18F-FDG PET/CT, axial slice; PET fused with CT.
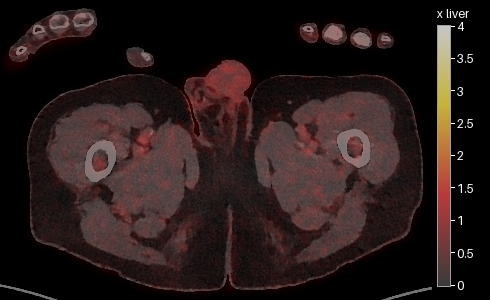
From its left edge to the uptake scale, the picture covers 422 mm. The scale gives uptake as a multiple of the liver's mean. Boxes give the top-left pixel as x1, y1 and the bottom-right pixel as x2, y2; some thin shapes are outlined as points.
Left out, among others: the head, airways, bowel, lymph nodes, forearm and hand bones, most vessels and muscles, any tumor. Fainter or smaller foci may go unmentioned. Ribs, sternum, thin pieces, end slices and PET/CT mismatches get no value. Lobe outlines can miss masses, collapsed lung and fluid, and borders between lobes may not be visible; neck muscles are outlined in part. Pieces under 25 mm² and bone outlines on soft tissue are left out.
Upper thighs.
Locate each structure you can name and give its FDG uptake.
Left gluteus maximus, outline 355,189 361,189 364,197 360,222 351,233 328,248 322,248 335,233 339,212, mean uptake 0.3 times the liver's. The right gluteus maximus is at x1=81 y1=201 x2=157 y2=259, mean uptake 0.3 times the liver's. The left femur is at x1=337 y1=127 x2=371 y2=167, mean uptake 0.4 times the liver's. Right femur, x1=84 y1=139 x2=116 y2=181, mean uptake 0.3 times the liver's.